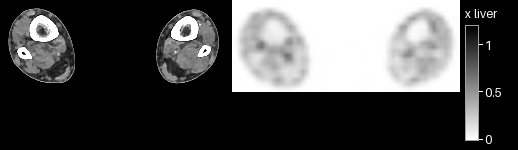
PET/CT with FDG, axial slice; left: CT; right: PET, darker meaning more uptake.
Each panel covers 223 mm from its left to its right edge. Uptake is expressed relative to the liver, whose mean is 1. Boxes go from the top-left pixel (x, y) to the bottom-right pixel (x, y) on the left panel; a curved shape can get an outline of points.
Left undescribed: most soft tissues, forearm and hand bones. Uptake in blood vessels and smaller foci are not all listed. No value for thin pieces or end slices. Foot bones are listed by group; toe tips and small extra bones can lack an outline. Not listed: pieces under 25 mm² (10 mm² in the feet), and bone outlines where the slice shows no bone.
Lower legs.
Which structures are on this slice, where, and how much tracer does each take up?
Left fibula at (198, 45) to (211, 56). Right fibula at (17, 46) to (31, 58). Left tibia, (170, 16) to (199, 41), mean uptake 0.1 times the liver's. Right tibia (29, 14) to (57, 41): mean uptake 0.1 times the liver's.